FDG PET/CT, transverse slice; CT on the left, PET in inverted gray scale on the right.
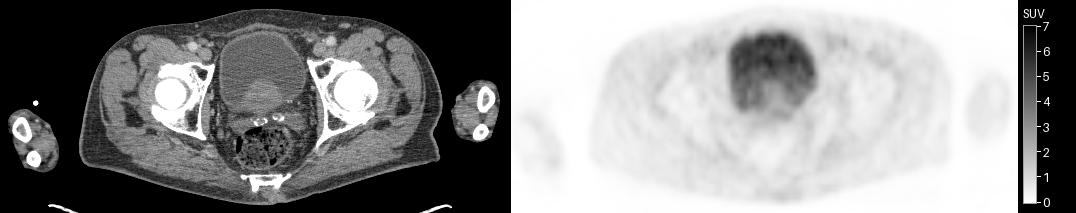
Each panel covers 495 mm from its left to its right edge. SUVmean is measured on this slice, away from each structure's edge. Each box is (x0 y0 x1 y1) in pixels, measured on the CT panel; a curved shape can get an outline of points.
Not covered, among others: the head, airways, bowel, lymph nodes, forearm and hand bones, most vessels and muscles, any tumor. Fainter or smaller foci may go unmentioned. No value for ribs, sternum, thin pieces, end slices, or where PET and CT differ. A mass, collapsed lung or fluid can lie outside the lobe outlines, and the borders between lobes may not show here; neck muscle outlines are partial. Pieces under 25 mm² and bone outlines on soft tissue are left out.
Pelvis.
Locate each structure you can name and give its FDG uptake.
| Structure | Location | Uptake |
|---|---|---|
| urinary bladder | (220 32 305 112) | peak SUV 6.0 in this picture |
| left external iliac or femoral artery | (326 35 335 47) | - |
| right external iliac or femoral artery | (187 42 197 51) | - |
| left external iliac or femoral vein | (313 42 326 56) | - |
| right external iliac or femoral vein | (198 48 211 61) | - |
| left gluteus maximus | (299 123 412 182) | SUVmean about 0.7 |
| right gluteus maximus | (116 134 237 187) | SUVmean about 0.7 |
| left gluteus medius | (393 71 417 124) | - |
| right gluteus medius | (101 71 135 133) | SUVmean about 0.7 |
| left gluteus minimus | (381 58 402 114) | - |
| right gluteus minimus | outline 129,69 134,77 132,85 135,93 143,100 157,124 142,119 127,101 124,78 | SUVmean about 0.9 |
| left iliopsoas | (333 34 375 59) | SUVmean about 1.0 |
| right iliopsoas | (144 38 191 62) | SUVmean about 1.0 |
| left hip bone around the acetabulum | (307 58 372 142) | SUVmean about 0.8 |
| right ilium and acetabulum | (153 63 214 139) | SUVmean about 0.7 |
| sacrum | (241 174 289 190) | SUVmean about 0.8 |
| left femur | (333 70 378 111) | SUVmean about 0.5 |
| right femur | (152 78 186 109) | SUVmean about 0.5 |
Increased uptake in or close to the urinary bladder lies at (220 34 302 99); peak SUV 6.0 in this picture.